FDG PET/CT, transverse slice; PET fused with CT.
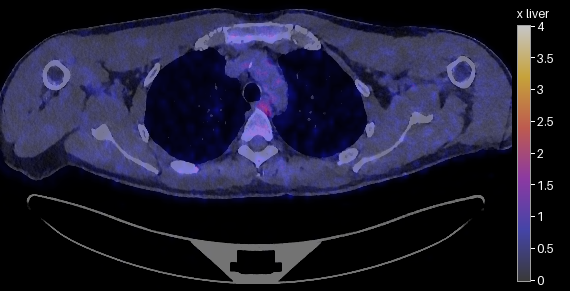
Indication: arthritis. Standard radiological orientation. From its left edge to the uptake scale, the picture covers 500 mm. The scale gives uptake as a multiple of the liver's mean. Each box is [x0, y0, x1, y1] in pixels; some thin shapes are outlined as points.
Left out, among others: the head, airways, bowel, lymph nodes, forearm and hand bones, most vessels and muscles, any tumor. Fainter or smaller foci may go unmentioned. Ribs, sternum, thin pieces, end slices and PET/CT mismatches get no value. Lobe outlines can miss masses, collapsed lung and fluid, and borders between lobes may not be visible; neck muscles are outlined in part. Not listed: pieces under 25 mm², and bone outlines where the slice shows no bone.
Thoracic level.
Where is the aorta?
At [258, 64, 286, 106].
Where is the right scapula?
Outline 101,124 108,127 112,139 124,152 136,160 149,164 157,171 150,171 139,163 127,159 109,140 98,140 93,137 92,129.
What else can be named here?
Left humerus: [447, 55, 475, 88]; about 0.5 x liver
Right humerus: [43, 60, 69, 89]; about 0.4 x liver
Upper lobe of the left lung: [273, 49, 366, 157]; about 0.2 x liver
Left scapula: outline 416,112 432,115 432,119 411,126 397,146 378,159 364,163 355,171 353,167 359,161 378,155 397,143 407,129 413,113
Right paraspinal muscles: [220, 158, 253, 180]; about 0.5 x liver
Left paraspinal muscles: [263, 156, 296, 180]; about 0.7 x liver
Vertebra: [241, 110, 272, 142] and [238, 147, 277, 168]; about 0.9 x liver
Left ribs: [292, 26, 320, 49] and [355, 79, 368, 95] and [366, 122, 373, 135] and [338, 148, 357, 164]
Upper lobe of the right lung: [144, 47, 249, 163]; about 0.2 x liver
Right ribs: [195, 31, 214, 49] and [144, 64, 159, 84] and [138, 125, 146, 141] and [171, 161, 196, 172]
Sternum: [224, 22, 291, 42]
Focal uptake in the chest, near the midline, next to the spine, at [258, 103, 270, 114]: up to 1.9 x liver.